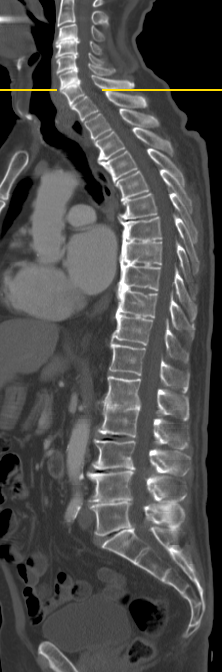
The yellow line on this side view shows where the following axial slice lies.
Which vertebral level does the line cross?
The slice is at C7.
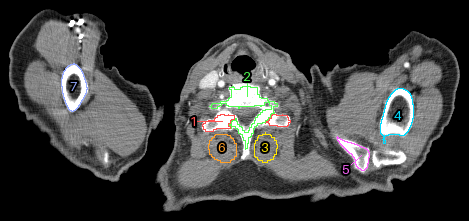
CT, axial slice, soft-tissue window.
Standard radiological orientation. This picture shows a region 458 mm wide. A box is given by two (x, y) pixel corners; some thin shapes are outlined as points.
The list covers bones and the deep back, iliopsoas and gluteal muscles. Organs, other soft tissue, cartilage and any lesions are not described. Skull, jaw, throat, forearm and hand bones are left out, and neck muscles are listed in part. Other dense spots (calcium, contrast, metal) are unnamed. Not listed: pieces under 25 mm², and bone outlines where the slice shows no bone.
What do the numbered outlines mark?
1: T1
2: C7
3: left paraspinal muscles (part)
4: left humerus
5: left clavicle
6: right paraspinal muscles (part)
7: right humerus
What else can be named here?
Part of C6: (234, 84)-(245, 86)
Left scapula: (372, 143)-(404, 165)